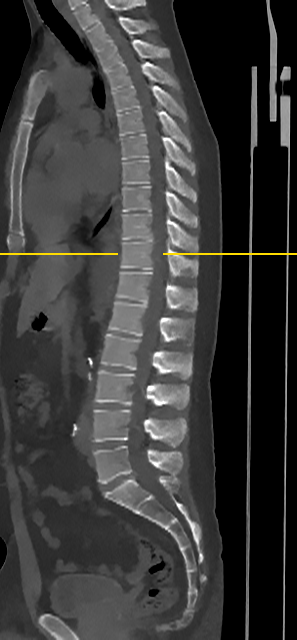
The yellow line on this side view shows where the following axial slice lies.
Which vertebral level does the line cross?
The slice is at T11.
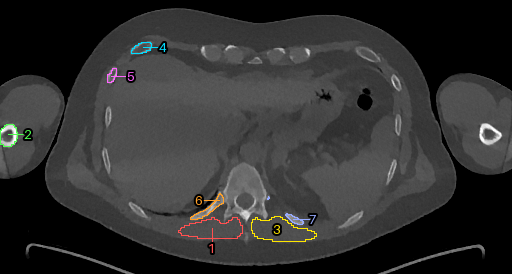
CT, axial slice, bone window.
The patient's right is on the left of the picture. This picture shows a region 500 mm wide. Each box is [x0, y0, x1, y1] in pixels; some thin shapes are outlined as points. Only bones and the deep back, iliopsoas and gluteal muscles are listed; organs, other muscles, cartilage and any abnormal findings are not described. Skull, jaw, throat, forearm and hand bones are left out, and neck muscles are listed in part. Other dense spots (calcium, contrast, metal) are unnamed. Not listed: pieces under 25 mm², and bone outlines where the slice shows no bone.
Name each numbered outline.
1: right paraspinal muscles
2: right humerus
3: left paraspinal muscles
4: right rib 6
5: right rib 7
6: right rib 11
7: left rib 11
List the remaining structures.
T11: [224, 164, 266, 224]
Left rib 6: [357, 46, 379, 61]
Left rib 7: [391, 74, 400, 90]
Left rib 8: [395, 114, 400, 135]
Left rib 9: [386, 159, 396, 184]
Left rib 10: [338, 211, 362, 227]
Right rib 8: [106, 106, 111, 127]
Right rib 9: [103, 148, 110, 173]
Right rib 10: [129, 202, 150, 219]
Sternum: [250, 57, 261, 63]
Left humerus: [479, 122, 503, 144]